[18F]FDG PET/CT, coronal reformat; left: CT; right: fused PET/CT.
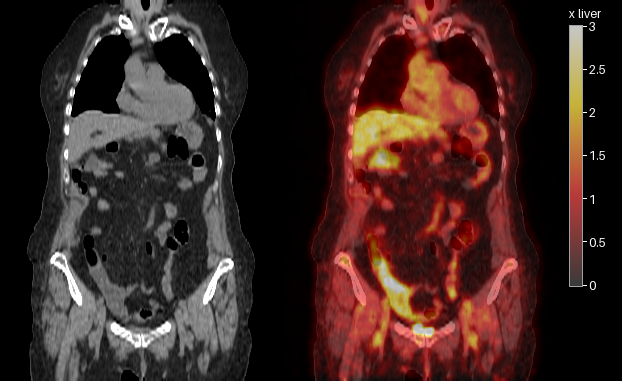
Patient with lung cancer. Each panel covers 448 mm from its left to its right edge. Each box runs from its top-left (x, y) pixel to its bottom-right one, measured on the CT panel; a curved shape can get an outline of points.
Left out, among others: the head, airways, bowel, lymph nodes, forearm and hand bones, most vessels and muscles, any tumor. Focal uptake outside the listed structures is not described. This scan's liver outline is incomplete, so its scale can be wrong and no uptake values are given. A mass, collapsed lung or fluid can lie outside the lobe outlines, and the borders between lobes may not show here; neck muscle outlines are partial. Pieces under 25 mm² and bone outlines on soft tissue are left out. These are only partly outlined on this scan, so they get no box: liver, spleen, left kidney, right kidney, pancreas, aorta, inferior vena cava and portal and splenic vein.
The plane lies in the front part of the trunk.
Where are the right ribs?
At (110, 28) to (119, 33) and (95, 37) to (99, 46) and (84, 59) to (86, 65) and (76, 75) to (79, 80) and (70, 87) to (74, 96) and (66, 103) to (70, 115) and (65, 125) to (68, 133) and (65, 150) to (67, 158) and (64, 169) to (68, 180).
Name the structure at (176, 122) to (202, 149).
Stomach.
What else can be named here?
Left gluteus medius: (228, 281) to (232, 289)
Left pubic bone: outline (166, 322) (170, 325) (168, 330) (165, 333) (160, 333) (159, 336) (155, 336) (147, 346) (142, 346) (141, 334) (158, 331)
Right external iliac or femoral artery: (97, 297) to (102, 305)
Left clavicle: (150, 19) to (166, 40)
Right atrium: (117, 84) to (137, 111)
Right femoral artery: (89, 331) to (94, 339)
Right ventricle: (136, 78) to (171, 124)
Left external iliac or femoral artery: (180, 300) to (184, 308)
Right upper lobe: (79, 34) to (129, 83)
Left ventricle: (166, 87) to (190, 118)
Pulmonary artery: (147, 66) to (163, 77)
Left external iliac or femoral vein: (175, 309) to (185, 336)
Right gluteus medius: (50, 281) to (58, 296)
Right clavicle: (119, 16) to (132, 30)
Right thyroid lobe: (133, 0) to (144, 18)
Left ilium: outline (222, 259) (231, 259) (232, 268) (229, 268) (228, 271) (223, 271) (219, 275) (214, 287) (214, 293) (210, 299) (204, 302) (205, 294)
Urinary bladder: (128, 328) to (151, 333)
Myocardium: (156, 84) to (195, 121)
Right iliopsoas: (72, 275) to (97, 336)
Left iliopsoas: (185, 272) to (213, 339)
Left gluteus minimus: (215, 281) to (225, 305)
Right external iliac or femoral vein: (95, 303) to (105, 336)
Right pubic bone: (111, 325) to (140, 346)
Right gluteus minimus: (57, 272) to (69, 305)
Left upper lobe: (155, 34) to (215, 118)
Left thyroid lobe: (145, 0) to (154, 18)
Right middle lobe: (72, 84) to (120, 115)
Right ilium: outline (54, 253) (62, 253) (66, 259) (69, 274) (80, 294) (80, 305) (71, 296) (65, 272) (61, 268) (57, 268) (57, 265) (51, 261) (51, 256)
Left ribs: (166, 28) to (179, 33) and (189, 37) to (192, 46) and (202, 56) to (204, 65) and (210, 72) to (212, 80) and (213, 87) to (217, 96) and (215, 103) to (219, 115) and (216, 128) to (220, 140) and (218, 156) to (220, 168)